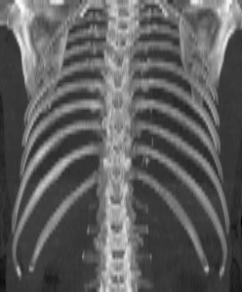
CT, coronal projection of the back half of the rib cage (maximum intensity).
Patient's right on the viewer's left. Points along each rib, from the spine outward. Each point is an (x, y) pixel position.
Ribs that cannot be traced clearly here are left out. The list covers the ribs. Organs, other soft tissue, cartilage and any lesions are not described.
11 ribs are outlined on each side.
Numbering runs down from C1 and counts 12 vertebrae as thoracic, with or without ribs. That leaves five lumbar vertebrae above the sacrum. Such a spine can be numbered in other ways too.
Right rib 2: (95, 5)
Left rib 2: (173, 9)
Right rib 3: (94, 17) (72, 24)
Left rib 3: (172, 22)
Right rib 4: (93, 31) (72, 37)
Left rib 4: (152, 28) (173, 33)
Right rib 5: (91, 47) (70, 52)
Left rib 5: (150, 45) (170, 47)
Right rib 6: (89, 64) (68, 70)
Left rib 6: (147, 64) (168, 66) (186, 80)
Right rib 7: (88, 85) (67, 87)
Left rib 7: (147, 83) (167, 85) (189, 99)
Right rib 8: (89, 101) (68, 108) (48, 120)
Left rib 8: (147, 102) (169, 110) (189, 123)
Right rib 9: (89, 124) (67, 129) (46, 148)
Left rib 9: (148, 126) (168, 136) (187, 150)
Right rib 10: (88, 149) (65, 160) (43, 185)
Left rib 10: (146, 149) (165, 161) (185, 178)
Right rib 11: (85, 185) (65, 205) (45, 233)
Left rib 11: (143, 176) (164, 193) (186, 224)